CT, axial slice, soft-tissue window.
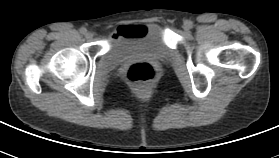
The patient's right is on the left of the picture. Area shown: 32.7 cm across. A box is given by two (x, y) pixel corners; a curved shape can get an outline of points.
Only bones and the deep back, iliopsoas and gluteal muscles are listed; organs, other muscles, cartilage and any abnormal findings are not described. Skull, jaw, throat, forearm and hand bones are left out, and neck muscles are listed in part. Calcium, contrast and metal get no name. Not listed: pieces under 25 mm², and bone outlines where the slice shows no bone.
The slice passes through the pelvis.
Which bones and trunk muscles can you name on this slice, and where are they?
Left ischium: (187, 56)-(213, 97). Left superior pubic ramus: (164, 29)-(181, 48). The right acetabulum, superior pubic ramus and ischium are at outline (100, 40) (105, 40) (109, 47) (95, 59) (93, 104) (86, 105) (65, 86) (89, 70) (89, 59) (80, 51) (80, 47). The left femur is at (206, 43)-(259, 77). Right femur: (45, 48)-(87, 82) and (25, 65)-(43, 92). Left gluteus maximus at (156, 84)-(240, 130). The right gluteus maximus is at (28, 93)-(129, 129). Right gluteus medius: (16, 47)-(29, 75). Left iliopsoas: (197, 25)-(226, 41). Right iliopsoas at (58, 26)-(81, 43).